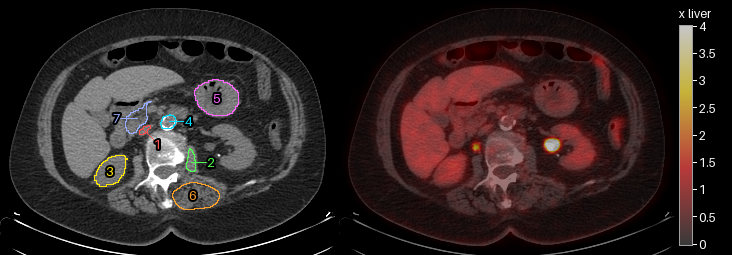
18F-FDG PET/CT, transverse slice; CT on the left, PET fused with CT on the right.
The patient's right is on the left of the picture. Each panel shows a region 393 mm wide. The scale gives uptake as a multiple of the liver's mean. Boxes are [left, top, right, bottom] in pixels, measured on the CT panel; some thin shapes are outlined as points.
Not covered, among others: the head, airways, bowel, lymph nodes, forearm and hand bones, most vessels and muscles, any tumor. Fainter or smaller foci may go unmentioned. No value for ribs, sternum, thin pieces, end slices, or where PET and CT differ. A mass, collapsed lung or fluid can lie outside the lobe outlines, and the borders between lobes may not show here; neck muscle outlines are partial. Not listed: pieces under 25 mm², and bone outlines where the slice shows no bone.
Abdomen.
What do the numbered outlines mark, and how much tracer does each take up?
1: inferior vena cava
2: left psoas
3: right kidney, mean uptake 1.2 times the liver's
4: aorta
5: stomach, mean uptake 0.6 times the liver's
6: left deep back muscles, mean uptake 0.3 times the liver's
7: pancreas, mean uptake 0.7 times the liver's
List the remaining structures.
Gallbladder: [90, 110, 109, 125]
Left kidney: [212, 124, 255, 169]; mean uptake 1.0 times the liver's
Liver: outline 143,65 165,67 177,73 183,81 155,89 136,100 116,100 112,97 104,109 87,110 104,130 110,148 88,177 80,177 67,164 62,145 61,122 66,106 96,76 105,79 125,67; here 1.0 times the whole liver's mean
Right deep back muscles: [111, 191, 161, 213]; mean uptake 0.3 times the liver's
Right psoas: [133, 155, 142, 178]
Vertebrae (parts of two levels): [135, 140, 183, 190] and [163, 200, 171, 207]; mean uptake 0.6 times the liver's
Left rib: [245, 181, 254, 185]
On PET there is increased uptake at [205, 138, 221, 152], in or next to the left kidney (peak over 4 x liver, where the scale ends).
There is also increased uptake at [134, 144, 139, 149] (peak uptake 3.0 times the liver's mean).